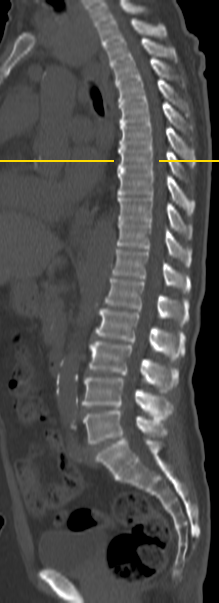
Sagittal CT along the spine; the yellow line, broken over the vertebra, marks the level of the next picture.
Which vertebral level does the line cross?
The line crosses the T8 vertebral body.
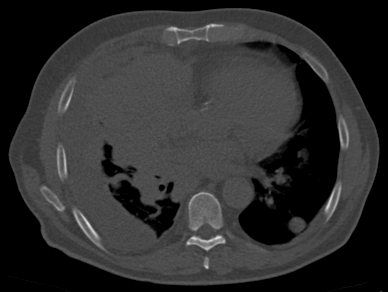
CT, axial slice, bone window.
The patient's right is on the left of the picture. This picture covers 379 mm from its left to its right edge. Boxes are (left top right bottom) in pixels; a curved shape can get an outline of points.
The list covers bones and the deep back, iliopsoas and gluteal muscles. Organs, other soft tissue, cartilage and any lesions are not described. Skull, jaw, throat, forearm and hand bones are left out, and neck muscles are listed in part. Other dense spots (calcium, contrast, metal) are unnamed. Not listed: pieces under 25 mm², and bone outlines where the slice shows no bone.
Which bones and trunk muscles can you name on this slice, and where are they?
Part of T7: (204 256 207 267). T8: (188 193 221 230) and (185 236 224 249). Left rib 6 at (304 53 328 83). Left rib 7 at (338 117 348 149). The left rib 8 is at (324 182 340 221). The right rib 6 is at (58 79 74 113). The right rib 7 is at (58 145 66 181). Right rib 8: outline 75,208 80,211 90,227 100,237 101,244 107,252 94,241 91,241 90,237 79,226 73,212. Sternum at (175 26 208 43). Right scapula at (41 186 64 211). The left paraspinal muscles are at (212 247 260 269). Right paraspinal muscles: (155 248 201 269).